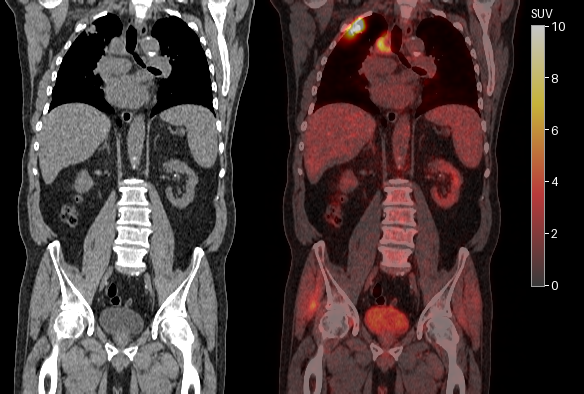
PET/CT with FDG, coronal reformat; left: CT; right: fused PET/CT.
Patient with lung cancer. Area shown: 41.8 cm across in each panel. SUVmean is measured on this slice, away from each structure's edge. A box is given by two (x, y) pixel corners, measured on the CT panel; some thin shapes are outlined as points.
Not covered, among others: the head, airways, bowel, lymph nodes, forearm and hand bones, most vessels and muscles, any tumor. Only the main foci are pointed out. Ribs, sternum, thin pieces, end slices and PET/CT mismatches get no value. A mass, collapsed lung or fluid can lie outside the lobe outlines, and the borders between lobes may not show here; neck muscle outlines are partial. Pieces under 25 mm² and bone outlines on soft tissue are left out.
The plane lies in the middle of the trunk.
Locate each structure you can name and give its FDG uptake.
[{"structure": "right adrenal gland", "location": "(102, 137)-(108, 151)"}, {"structure": "urinary bladder", "location": "(99, 308)-(142, 335)", "uptake": "peak SUV 4.7 in this picture"}, {"structure": "left kidney", "location": "(162, 159)-(197, 207)", "uptake": "SUVmean 2.5"}, {"structure": "right kidney", "location": "(73, 169)-(93, 192)", "uptake": "SUVmean 1.9"}, {"structure": "liver", "location": "(38, 103)-(110, 183)", "uptake": "SUVmean 2.0"}, {"structure": "left lower lobe", "location": "(151, 77)-(213, 115)", "uptake": "SUVmean 0.8"}, {"structure": "right lower lobe", "location": "(48, 90)-(110, 112) and (116, 120)-(120, 125)", "uptake": "SUVmean 0.5"}, {"structure": "right middle lobe", "location": "(52, 68)-(101, 95)", "uptake": "SUVmean 0.6"}, {"structure": "left upper lobe", "location": "(151, 17)-(208, 85)", "uptake": "SUVmean 0.5"}, {"structure": "right upper lobe", "location": "(60, 13)-(121, 68)", "uptake": "SUVmean 0.6"}, {"structure": "spleen", "location": "(160, 105)-(216, 166)", "uptake": "SUVmean 2.0"}, {"structure": "left atrium", "location": "(107, 75)-(145, 106)", "uptake": "SUVmean 1.6"}, {"structure": "aorta", "location": "(127, 114)-(144, 164) and (142, 39)-(159, 55)", "uptake": "SUVmean 1.6"}, {"structure": "left iliac vein", "location": "(144, 272)-(152, 294)"}, {"structure": "right iliac vein", "location": "(99, 266)-(111, 288)"}, {"structure": "pulmonary artery", "location": "(101, 58)-(129, 72) and (149, 58)-(171, 74)", "uptake": "SUVmean 1.5"}, {"structure": "left gluteus medius", "location": "(198, 257)-(214, 327)", "uptake": "SUVmean 1.6"}, {"structure": "right gluteus medius", "location": "(29, 251)-(49, 322)", "uptake": "SUVmean 1.6"}, {"structure": "left gluteus minimus", "location": "(186, 280)-(201, 327)", "uptake": "SUVmean 1.5"}, {"structure": "right gluteus minimus", "location": "(48, 266)-(60, 310)", "uptake": "SUVmean 2.4 outside the focus"}, {"structure": "left iliopsoas", "location": "(148, 188)-(190, 299)", "uptake": "SUVmean 0.9"}, {"structure": "right iliopsoas", "location": "outline (111, 193) (114, 199) (116, 217) (114, 235) (110, 242) (110, 254) (91, 294) (88, 299) (85, 299) (73, 281) (66, 275) (61, 263) (63, 259) (65, 263) (75, 266) (78, 270) (83, 267) (85, 240) (90, 227) and (58, 345)-(63, 355)", "uptake": "SUVmean 0.8"}, {"structure": "left ilium and acetabulum", "location": "outline (194, 248) (201, 248) (203, 252) (185, 293) (183, 302) (184, 320) (170, 318) (163, 324) (158, 324) (155, 339) (153, 339) (151, 330) (156, 311) (160, 309) (167, 296) (188, 277) (193, 267)", "uptake": "SUVmean 0.9"}, {"structure": "left pubic bone", "location": "(123, 345)-(136, 359)", "uptake": "SUVmean 1.2"}, {"structure": "right ilium and acetabulum", "location": "outline (53, 240) (58, 240) (59, 242) (58, 260) (61, 269) (92, 311) (94, 329) (89, 335) (87, 333) (88, 325) (84, 320) (81, 320) (80, 316) (71, 312) (62, 312) (62, 287) (48, 249) (48, 244)", "uptake": "SUVmean 1.2"}, {"structure": "right pubic bone", "location": "(105, 343)-(116, 359)"}, {"structure": "sacrum", "location": "(131, 272)-(138, 273)"}, {"structure": "left clavicle", "location": "(178, 0)-(182, 1)"}, {"structure": "left femur", "location": "(161, 317)-(199, 393)", "uptake": "SUVmean 0.6"}, {"structure": "right femur", "location": "outline (65, 310) (77, 311) (81, 315) (83, 329) (77, 337) (66, 337) (57, 341) (55, 391) (54, 393) (39, 393) (40, 370) (43, 362) (51, 354) (56, 342) (53, 329) (54, 321) (57, 315)", "uptake": "SUVmean 0.7"}, {"structure": "left humerus", "location": "(208, 0)-(229, 7)", "uptake": "SUVmean 0.5"}, {"structure": "right humerus", "location": "(39, 0)-(61, 8)", "uptake": "SUVmean 0.7"}, {"structure": "left scapula", "location": "outline (208, 4) (212, 8) (225, 8) (221, 30) (228, 60) (228, 89) (225, 95) (222, 93) (224, 73) (219, 52) (218, 30)", "uptake": "SUVmean 1.0"}, {"structure": "vertebrae (parts of 7 levels)", "location": "(132, 0)-(151, 7) and (156, 0)-(164, 1) and (135, 6)-(146, 18) and (123, 178)-(143, 183) and (118, 188)-(147, 204) and (116, 206)-(150, 224) and (114, 227)-(151, 247) and (113, 246)-(145, 265)", "uptake": "SUVmean 2.2"}, {"structure": "right ribs", "location": "(94, 11)-(106, 18) and (76, 24)-(85, 31) and (64, 41)-(70, 48) and (56, 56)-(61, 65) and (51, 71)-(56, 80) and (46, 86)-(51, 95) and (43, 103)-(49, 113) and (36, 122)-(41, 130) and (34, 143)-(37, 149) and (32, 169)-(36, 173)"}, {"structure": "left ribs", "location": "(166, 9)-(179, 16) and (189, 23)-(196, 31) and (200, 38)-(204, 44) and (205, 49)-(210, 57) and (209, 64)-(213, 74) and (211, 83)-(215, 91) and (212, 98)-(217, 110) and (217, 120)-(220, 130) and (219, 143)-(222, 151) and (219, 169)-(223, 175)"}]
Increased uptake in or close to the urinary bladder lies at (103, 308)-(119, 327), (123, 308)-(127, 310) and (130, 313)-(138, 325); highest among them: peak SUV 4.7 in this picture.
A focus of increased uptake lies in the chest, right of the midline, next to the right upper lobe, at (73, 17)-(101, 42); peak above SUV 10, the top of the scale. There is a focus of increased uptake in the chest, right of the midline, next to the right upper lobe (peak SUV 8.4 in this picture), at (110, 30)-(127, 53). Focal uptake at the edge of the right gluteus minimus, at (45, 300)-(50, 309): peak SUV 5.0 in this picture.